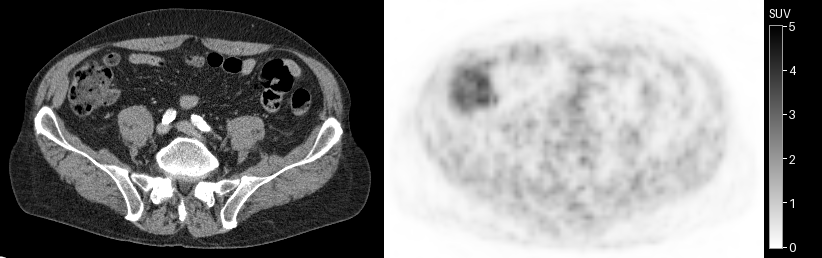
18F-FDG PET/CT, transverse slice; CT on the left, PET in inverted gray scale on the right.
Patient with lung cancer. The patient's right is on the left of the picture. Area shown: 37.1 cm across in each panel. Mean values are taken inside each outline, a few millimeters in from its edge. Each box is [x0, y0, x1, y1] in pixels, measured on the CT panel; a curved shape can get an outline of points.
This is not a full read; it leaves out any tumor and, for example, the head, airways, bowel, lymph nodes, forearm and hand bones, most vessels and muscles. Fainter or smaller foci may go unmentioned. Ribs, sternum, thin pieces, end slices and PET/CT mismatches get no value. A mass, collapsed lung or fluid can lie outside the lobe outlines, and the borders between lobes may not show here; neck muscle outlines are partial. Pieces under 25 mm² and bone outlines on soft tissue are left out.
Pelvic level.
Left iliac artery at [192, 114, 213, 132]. The right iliac artery is at [163, 110, 174, 123]. Left iliac vein at [177, 121, 205, 141]. The right common iliac vein is at [155, 124, 168, 135]. Left paraspinal muscles [191, 205, 219, 235]: mean SUV 1.1. Right paraspinal muscles [143, 201, 177, 232]: mean SUV 0.9. The left gluteus medius is at outline 335,145 339,150 336,167 325,183 302,197 259,214 243,214 247,202 261,188 284,174 314,164, mean SUV 0.9. Right gluteus medius outline 43,138 64,153 82,159 113,182 122,196 122,206 114,209 92,200 61,177 41,152 38,141: mean SUV 1.0. Left iliacus muscle, outline 315,124 319,124 319,129 307,155 268,172 247,173 247,168 266,156 285,153 299,144, mean SUV 1.0. The left psoas muscle is at [227, 116, 262, 153], mean SUV 1.1. Right psoas muscle, [120, 107, 153, 146], mean SUV 1.1. Right iliacus muscle: outline 69,136 74,136 94,150 106,150 113,153 120,163 110,163 95,157 72,143. Left iliac bone outline 329,116 339,122 342,130 330,149 320,157 289,167 260,184 237,210 236,226 226,229 220,213 241,178 270,176 305,158: mean SUV 1.0. Right iliac bone outline 44,105 53,111 60,132 70,144 103,164 126,171 142,202 142,212 137,220 127,220 126,199 117,182 105,170 38,132 35,116: mean SUV 0.9. Sacrum [197, 179, 239, 197] and [131, 173, 170, 192]: mean SUV 1.2. Vertebra [157, 139, 217, 175] and [161, 190, 170, 197] and [195, 190, 205, 200] and [178, 202, 185, 220]: mean SUV 1.2.